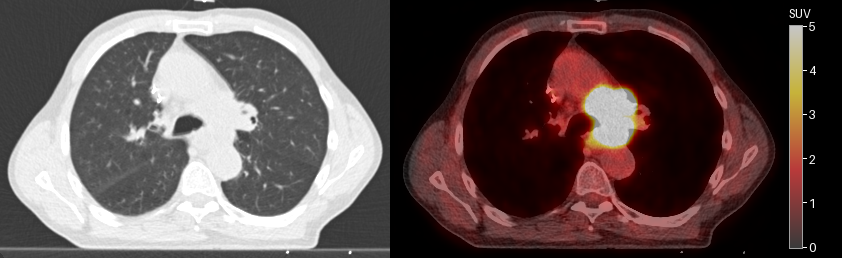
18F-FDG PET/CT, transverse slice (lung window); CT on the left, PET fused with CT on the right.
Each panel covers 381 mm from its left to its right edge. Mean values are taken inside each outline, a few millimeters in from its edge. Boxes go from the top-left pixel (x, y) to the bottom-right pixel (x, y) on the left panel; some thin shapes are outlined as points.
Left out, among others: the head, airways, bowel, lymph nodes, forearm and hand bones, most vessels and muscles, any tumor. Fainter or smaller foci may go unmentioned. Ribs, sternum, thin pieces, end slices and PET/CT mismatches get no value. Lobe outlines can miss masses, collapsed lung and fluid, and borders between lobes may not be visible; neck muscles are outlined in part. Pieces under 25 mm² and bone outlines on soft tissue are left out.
Thoracic level.
| Structure | Location | Uptake |
|---|---|---|
| left lower lobe | (221, 141) to (320, 215) | SUVmean about 0.3 |
| right lower lobe | (93, 141) to (187, 215) | SUVmean about 0.4 |
| left upper lobe | (184, 32) to (327, 166) | SUVmean about 0.3 |
| right upper lobe | (70, 32) to (181, 195) | SUVmean about 0.4 |
| aorta | (161, 53) to (209, 94) and (207, 144) to (240, 178) | SUVmean about 1.5 |
| left deep back muscles | (204, 215) to (235, 232) | SUVmean about 0.8 |
| right deep back muscles | (159, 213) to (192, 232) | SUVmean about 0.8 |
| left scapula | (324, 146) to (363, 188) | - |
| right scapula | outline (43, 171) (47, 173) (53, 188) (75, 206) (82, 222) (64, 200) (36, 181) (36, 177) | - |
| sternum | (173, 20) to (211, 32) | - |
| vertebrae (parts of two levels) | (182, 162) to (217, 195) and (205, 202) to (217, 206) and (178, 204) to (218, 221) | SUVmean about 1.1 |
| right ribs | (85, 30) to (132, 74) and (62, 124) to (69, 154) and (68, 173) to (81, 197) and (91, 207) to (121, 226) | - |
| left ribs | (255, 27) to (295, 52) and (321, 87) to (332, 108) and (328, 132) to (337, 149) and (315, 167) to (327, 188) and outline (218, 192) (235, 208) (262, 218) (286, 215) (299, 207) (304, 208) (286, 225) (244, 223) (230, 215) (218, 202) | - |
Increased uptake in the chest, left of the midline, next to the aorta and the left upper lobe covers (188, 85) to (243, 146) (peak over SUV 5, where the scale ends).